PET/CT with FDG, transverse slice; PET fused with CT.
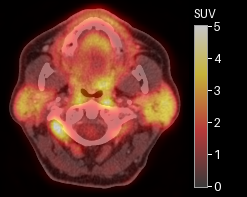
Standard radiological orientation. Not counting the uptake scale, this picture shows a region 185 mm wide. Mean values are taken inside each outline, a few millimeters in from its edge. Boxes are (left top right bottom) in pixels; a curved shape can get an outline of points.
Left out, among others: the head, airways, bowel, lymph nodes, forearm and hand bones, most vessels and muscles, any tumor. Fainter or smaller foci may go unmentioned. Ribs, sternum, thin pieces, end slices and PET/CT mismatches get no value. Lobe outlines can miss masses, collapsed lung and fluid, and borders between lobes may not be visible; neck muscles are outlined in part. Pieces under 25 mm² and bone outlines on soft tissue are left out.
Level of the upper cervical spine.
Structures:
Cervical vertebrae (parts of two levels): outline 89,101 131,110 135,117 121,123 111,139 95,145 76,142 59,120 47,119 53,107 57,107 63,111 56,117 65,121 70,107 and (87 106 97 117); SUVmean 1.3
A focus of increased uptake lies at the level of the upper neck, right of the midline, next to the spine, at (50 120 69 140); peak above SUV 5, the top of the scale. A focus of increased uptake lies at the level of the upper neck, near the midline, next to the spine, at (72 71 115 106); peak SUV 4.5 in this picture. A focus of increased uptake lies at the level of the upper neck, far left of the midline, at (143 90 173 123); peak SUV 3.8 in this picture. A focus of increased uptake lies at the level of the upper neck, far right of the midline, at (17 89 44 115); peak SUV 3.3 in this picture. Focal uptake at the level of the upper neck, over 4 cm in front of the spine, near the midline, at (84 35 109 51): peak SUV 3.2 in this picture. At the edge of a vertebra, degenerative change or muscle can take up FDG; infection, inflammation or a tumor can look the same.